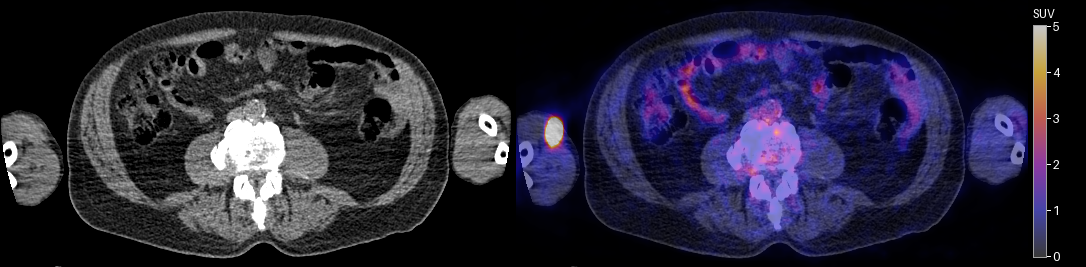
18F-FDG PET/CT, axial view; left: CT; right: fused PET/CT.
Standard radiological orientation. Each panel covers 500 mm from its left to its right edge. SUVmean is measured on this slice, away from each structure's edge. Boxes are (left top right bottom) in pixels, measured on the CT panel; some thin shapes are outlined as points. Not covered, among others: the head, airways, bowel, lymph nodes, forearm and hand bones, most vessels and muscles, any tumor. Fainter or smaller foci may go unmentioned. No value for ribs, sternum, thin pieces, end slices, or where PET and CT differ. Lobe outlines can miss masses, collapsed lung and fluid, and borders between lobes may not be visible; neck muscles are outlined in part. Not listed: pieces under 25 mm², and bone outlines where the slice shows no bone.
The slice passes through the abdomen.
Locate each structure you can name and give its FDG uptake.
Structures:
Aorta: (243 98 265 120); mean SUV 1.7
IVC: (228 108 243 119)
Left paraspinal muscles: (271 191 330 237); mean SUV 0.6
Right paraspinal muscles: (183 197 251 239); mean SUV 0.6
Left psoas muscle: (284 129 325 177); mean SUV 0.8
Right psoas muscle: (188 132 217 184); mean SUV 0.9
Vertebrae (parts of two levels): (212 120 283 193) and (234 175 247 196) and (240 181 253 199) and (261 181 274 199) and (252 200 263 227); mean SUV 1.5
There is a focus of increased uptake at the level of the abdomen, 21 cm right of the midline (peak above the display maximum of SUV 5), at (29 117 46 146).